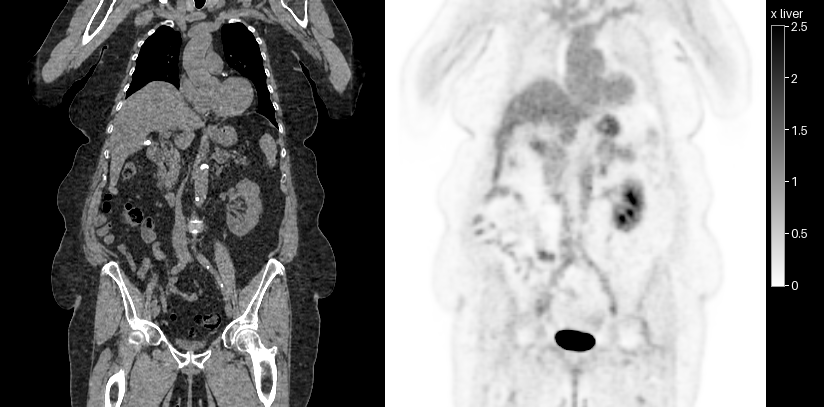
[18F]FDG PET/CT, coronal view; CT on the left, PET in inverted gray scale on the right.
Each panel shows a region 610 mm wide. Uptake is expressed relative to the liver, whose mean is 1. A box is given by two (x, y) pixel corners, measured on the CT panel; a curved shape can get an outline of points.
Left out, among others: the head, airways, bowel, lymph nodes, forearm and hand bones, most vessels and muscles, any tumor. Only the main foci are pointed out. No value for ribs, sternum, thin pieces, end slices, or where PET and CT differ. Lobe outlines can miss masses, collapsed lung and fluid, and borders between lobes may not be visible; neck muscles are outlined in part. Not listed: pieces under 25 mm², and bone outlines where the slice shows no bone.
The plane lies in the middle of the trunk.
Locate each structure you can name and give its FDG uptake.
The left adrenal gland is at (214, 165)-(223, 178). Urinary bladder (176, 338)-(205, 349): peak above 2.5 times the liver's mean, the top of the scale. The left kidney is at (226, 180)-(261, 236), mean uptake 1.3 times the liver's. Liver, (110, 82)-(203, 185), mean uptake on this slice 0.9 times the whole liver's mean. Left lower lobe: (257, 110)-(277, 128). The right lower lobe is at (126, 85)-(145, 97). Right middle lobe, (131, 64)-(178, 88), mean uptake 0.3 times the liver's. Left upper lobe (220, 25)-(273, 110): mean uptake 0.3 times the liver's. Right upper lobe (137, 28)-(180, 69): mean uptake 0.3 times the liver's. The pancreas is at (163, 157)-(179, 185) and (214, 151)-(228, 162) and (235, 160)-(246, 164), mean uptake 0.7 times the liver's. Spleen: (259, 135)-(276, 167). Stomach, (208, 126)-(236, 147), mean uptake 0.9 times the liver's. Left thyroid lobe (205, 0)-(217, 11): mean uptake 0.6 times the liver's. Right thyroid lobe, (186, 0)-(194, 11), mean uptake 0.7 times the liver's. Myocardium outline (235, 75) (246, 78) (250, 83) (254, 91) (253, 100) (238, 115) (219, 116) (212, 109) (210, 98) (213, 98) (222, 111) (235, 111) (247, 100) (248, 89) (243, 82) (238, 80) (227, 82) (226, 84) (221, 84) (220, 82) (229, 76): mean uptake 0.5 times the liver's. The right atrium is at (179, 78)-(209, 112), mean uptake 0.9 times the liver's. Left ventricle, (210, 81)-(248, 110), mean uptake 0.8 times the liver's. The aorta is at (182, 34)-(215, 94) and (193, 164)-(207, 205), mean uptake 0.9 times the liver's. Left iliac artery: outline (198, 255) (204, 256) (212, 267) (216, 269) (228, 299) (221, 292) (220, 284) (214, 275) (200, 263). Right iliac artery (171, 259)-(187, 274) and (151, 299)-(157, 305): mean uptake 0.8 times the liver's. Left external iliac vein at (225, 302)-(231, 315). Left common iliac vein at (187, 255)-(191, 261). The right external iliac vein is at (152, 305)-(160, 317). Right common iliac vein: (177, 253)-(183, 260). The inferior vena cava is at (175, 186)-(186, 249). Portal and splenic vein: (169, 148)-(179, 162) and (159, 132)-(170, 142) and (211, 154)-(215, 157). The pulmonary artery is at (206, 51)-(221, 72), mean uptake 0.9 times the liver's. Left gluteus medius, (269, 275)-(287, 336), mean uptake 0.3 times the liver's. Right gluteus medius (95, 285)-(112, 330): mean uptake 0.3 times the liver's. Left gluteus minimus, (260, 291)-(273, 337), mean uptake 0.3 times the liver's. Right gluteus minimus (111, 280)-(121, 321): mean uptake 0.2 times the liver's. Left iliopsoas outline (217, 242) (225, 246) (229, 255) (238, 291) (241, 291) (256, 272) (263, 268) (259, 287) (241, 314) (236, 317) (232, 315) (232, 305) (226, 288) (221, 282) (215, 255): mean uptake 0.2 times the liver's. Right iliopsoas, (123, 275)-(154, 318) and (121, 348)-(131, 368), mean uptake 0.3 times the liver's. Left ilium and acetabulum outline (271, 258) (276, 259) (283, 265) (283, 274) (276, 274) (266, 285) (256, 312) (256, 327) (244, 328) (237, 335) (236, 342) (235, 340) (229, 347) (226, 347) (221, 340) (226, 326) (242, 315) (249, 305) (252, 297) (260, 287) (267, 262): mean uptake 0.4 times the liver's. Left pubic bone, (191, 350)-(210, 368), mean uptake 0.5 times the liver's. Right hip bone around the acetabulum outline (111, 261) (117, 262) (121, 279) (138, 317) (158, 326) (166, 342) (163, 340) (158, 345) (150, 345) (138, 329) (132, 328) (129, 324) (126, 318) (126, 309) (120, 285) (115, 282) (110, 274) (102, 273) (103, 266): mean uptake 0.4 times the liver's. Right pubic bone (169, 346)-(189, 368): mean uptake 0.6 times the liver's. Right clavicle: (160, 0)-(166, 3). Left femur (236, 329)-(276, 406): mean uptake 0.3 times the liver's. Right femur, (105, 369)-(124, 406) and (129, 329)-(143, 345), mean uptake 0.2 times the liver's. Left humerus (280, 0)-(307, 27): mean uptake 0.4 times the liver's. Right humerus (82, 0)-(115, 44): mean uptake 0.3 times the liver's. Right ribs at (162, 20)-(172, 25) and (149, 29)-(153, 34) and (138, 41)-(143, 46) and (132, 54)-(137, 59) and (130, 67)-(133, 74) and (124, 83)-(128, 90) and (116, 101)-(121, 109) and (108, 124)-(112, 131) and (104, 151)-(107, 157) and (103, 174)-(105, 178). Left ribs at (229, 19)-(239, 22) and (249, 26)-(254, 31) and (256, 38)-(260, 43) and (261, 51)-(265, 59) and (265, 69)-(268, 75) and (267, 85)-(272, 91) and (273, 101)-(277, 109) and (278, 123)-(282, 131) and (281, 149)-(285, 156) and (280, 174)-(285, 181).
On PET there is increased uptake at (234, 215)-(239, 222), (242, 192)-(251, 204) and (242, 209)-(247, 216), in or next to the left kidney (highest among them: peak above 2.5 times the liver's mean, the top of the scale). The bladder's uptake reaches beyond its CT outline.